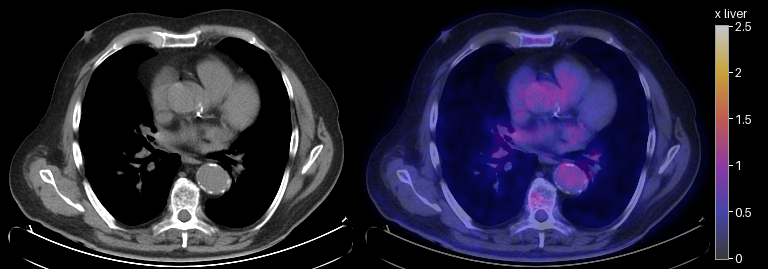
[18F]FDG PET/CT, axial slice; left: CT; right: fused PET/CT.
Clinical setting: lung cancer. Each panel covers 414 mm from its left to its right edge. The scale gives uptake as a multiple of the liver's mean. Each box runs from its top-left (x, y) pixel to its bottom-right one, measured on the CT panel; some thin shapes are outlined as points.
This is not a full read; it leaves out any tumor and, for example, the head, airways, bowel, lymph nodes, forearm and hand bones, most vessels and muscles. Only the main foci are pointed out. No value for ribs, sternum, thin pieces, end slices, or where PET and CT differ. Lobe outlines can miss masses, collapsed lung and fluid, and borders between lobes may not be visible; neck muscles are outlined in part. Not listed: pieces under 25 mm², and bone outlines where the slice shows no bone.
The slice passes through the chest.
On this slice:
- Left lower lobe: (205, 148) to (286, 227) and (227, 165) to (231, 176); mean uptake 0.3 times the liver's
- Right lower lobe: (80, 122) to (179, 224); mean uptake 0.3 times the liver's
- Right middle lobe: (81, 69) to (155, 150); mean uptake 0.3 times the liver's
- Left upper lobe: (220, 38) to (290, 159); mean uptake 0.2 times the liver's
- Right upper lobe: (89, 46) to (153, 85)
- Myocardium: (218, 82) to (257, 125); mean uptake 0.5 times the liver's
- Left atrium: (183, 127) to (198, 141)
- Right atrium: (151, 71) to (171, 107); mean uptake 0.6 times the liver's
- Right ventricle: (196, 60) to (233, 99); mean uptake 0.7 times the liver's
- Aorta: (167, 82) to (202, 112) and (195, 163) to (230, 195); mean uptake 0.8 times the liver's
- Left deep back muscles: (189, 231) to (215, 245); mean uptake 0.3 times the liver's
- Right deep back muscles: (143, 229) to (180, 244); mean uptake 0.3 times the liver's
- Left scapula: (302, 145) to (322, 173)
- Right scapula: outline (42, 170) (48, 170) (52, 175) (58, 191) (71, 202) (80, 205) (83, 210) (79, 210) (68, 203) (51, 183) (45, 181) (40, 174)
- Sternum: (162, 33) to (197, 47)
- Vertebrae (parts of two levels): outline (180, 179) (197, 188) (194, 217) (208, 225) (213, 231) (211, 234) (195, 227) (170, 227) (154, 233) (154, 227) (170, 219) (173, 214) (171, 194) and (182, 231) to (186, 246); mean uptake 0.7 times the liver's
- Right ribs: (94, 46) to (116, 67) and (73, 104) to (79, 130) and (74, 146) to (81, 168) and outline (86, 186) (89, 187) (98, 202) (111, 216) (118, 229) (109, 226) (102, 218) (90, 201)
- Left ribs: (254, 43) to (264, 49) and (283, 75) to (292, 99) and (289, 130) to (297, 156) and outline (286, 173) (285, 187) (275, 209) (259, 228) (254, 229) (266, 217)